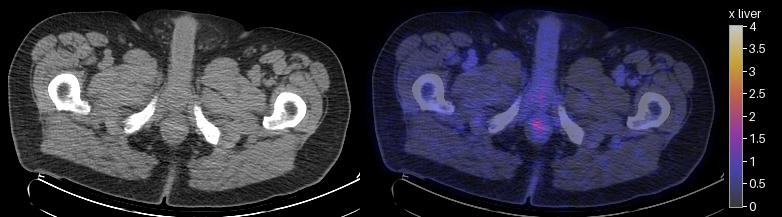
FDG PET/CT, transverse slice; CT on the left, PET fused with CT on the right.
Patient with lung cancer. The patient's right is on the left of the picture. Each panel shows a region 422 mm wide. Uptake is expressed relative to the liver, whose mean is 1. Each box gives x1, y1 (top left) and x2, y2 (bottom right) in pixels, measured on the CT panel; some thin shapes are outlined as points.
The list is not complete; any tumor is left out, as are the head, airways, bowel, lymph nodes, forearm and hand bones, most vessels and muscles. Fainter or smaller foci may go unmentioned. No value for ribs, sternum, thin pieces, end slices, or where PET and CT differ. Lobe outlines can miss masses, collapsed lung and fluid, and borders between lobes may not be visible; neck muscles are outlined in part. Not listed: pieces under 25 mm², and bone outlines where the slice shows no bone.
Pelvic level.
Left gluteus maximus x1=191 y1=138 x2=298 y2=189: about 0.3 x liver. Right gluteus maximus, x1=44 y1=117 x2=153 y2=178, about 0.4 x liver. Left ischiopubic ramus and ischium: x1=194 y1=105 x2=219 y2=144. Right ischiopubic ramus and ischium: x1=125 y1=100 x2=155 y2=132. Left femur x1=263 y1=92 x2=305 y2=130: about 0.4 x liver. The right femur is at x1=48 y1=74 x2=89 y2=113, about 0.5 x liver.